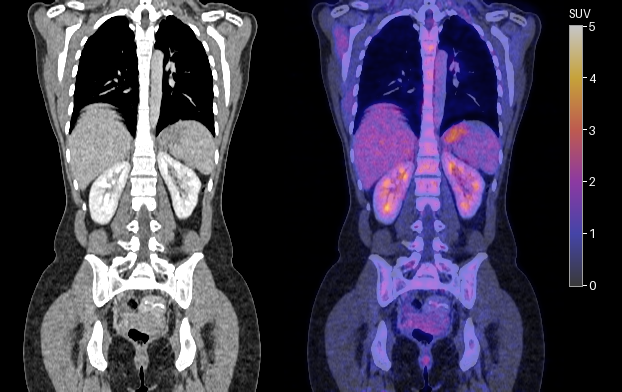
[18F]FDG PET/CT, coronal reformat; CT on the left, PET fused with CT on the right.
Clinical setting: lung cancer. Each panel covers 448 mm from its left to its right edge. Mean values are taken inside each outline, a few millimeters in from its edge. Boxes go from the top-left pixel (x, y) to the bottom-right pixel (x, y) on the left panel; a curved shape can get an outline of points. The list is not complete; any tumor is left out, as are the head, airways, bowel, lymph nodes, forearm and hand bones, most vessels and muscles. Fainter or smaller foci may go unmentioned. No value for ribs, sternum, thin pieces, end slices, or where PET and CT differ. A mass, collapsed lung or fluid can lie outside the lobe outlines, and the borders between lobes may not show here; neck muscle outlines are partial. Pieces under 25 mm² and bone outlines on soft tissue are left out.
The plane lies in the back part of the trunk.
On this slice:
- Left adrenal gland: (159, 146) to (161, 151)
- Right adrenal gland: (126, 154) to (129, 160)
- Left kidney: (157, 152) to (200, 218); SUVmean 2.0
- Right kidney: (88, 161) to (129, 222); SUVmean 2.2
- Liver: (69, 105) to (131, 188); SUVmean 1.8
- Left lower lobe: (156, 54) to (214, 136); SUVmean 0.5
- Right lower lobe: (69, 53) to (137, 136); SUVmean 0.6
- Left upper lobe: (154, 15) to (212, 80); SUVmean 0.5
- Right upper lobe: (79, 17) to (134, 63); SUVmean 0.5
- Spleen: (170, 122) to (214, 173); SUVmean 1.6
- Stomach: (159, 128) to (181, 143); SUVmean 2.9
- Aorta: (149, 51) to (162, 130); SUVmean 1.3
- Right deep back muscles: (126, 0) to (136, 7)
- Left gluteus maximus: (205, 294) to (236, 391); SUVmean 0.4
- Right gluteus maximus: (43, 293) to (79, 391); SUVmean 0.4
- Left gluteus medius: (194, 261) to (216, 322); SUVmean 0.5
- Right gluteus medius: (71, 261) to (91, 305); SUVmean 0.5
- Left psoas: (157, 178) to (174, 237); SUVmean 0.8
- Right psoas: (113, 182) to (129, 232); SUVmean 0.7
- Left ilium: (174, 251) to (202, 308); SUVmean 1.3
- Left hip bone: (175, 317) to (195, 370); SUVmean 1.1
- Right ilium: (84, 255) to (108, 307); SUVmean 1.3
- Right hip bone: (87, 321) to (106, 370); SUVmean 1.1
- Sacrum: (109, 264) to (175, 297); SUVmean 1.4
- Left clavicle: (202, 11) to (222, 22); SUVmean 0.8
- Right clavicle: (68, 0) to (83, 10)
- Left scapula: outline (211, 23) (217, 32) (221, 32) (223, 38) (223, 55) (228, 66) (227, 104) (220, 47) (217, 41) (207, 33) (207, 26) and (226, 13) to (241, 25); SUVmean 0.8
- Right scapula: outline (77, 23) (79, 25) (67, 43) (64, 65) (59, 80) (58, 60) (65, 44) (66, 26) and (48, 4) to (64, 18); SUVmean 1.0
- Vertebrae (parts of 18 levels): (140, 0) to (150, 3) and (134, 4) to (155, 14) and (125, 9) to (139, 20) and (149, 9) to (162, 20) and (135, 26) to (153, 40) and (137, 41) to (152, 53) and (137, 54) to (150, 67) and (138, 68) to (148, 80) and (139, 81) to (147, 93) and (139, 94) to (147, 108) and (138, 111) to (147, 123) and (137, 126) to (148, 140) and (134, 143) to (153, 157) and (131, 159) to (155, 173) and (131, 178) to (155, 194) and (132, 197) to (155, 209) and (127, 221) to (136, 232) and (151, 221) to (159, 230) and (118, 236) to (137, 250) and (149, 238) to (162, 250) and (113, 253) to (134, 271) and (132, 253) to (173, 277); SUVmean 1.9
- Right ribs: outline (120, 9) (123, 9) (125, 12) (123, 14) (114, 14) (113, 16) (109, 16) (104, 22) (100, 23) (97, 27) (95, 27) (95, 24) (99, 19) (101, 19) (102, 17) (106, 17) (107, 15) (112, 15) and (129, 24) to (134, 29) and (80, 38) to (86, 46) and (76, 51) to (79, 59) and (72, 66) to (76, 76) and (69, 84) to (73, 95) and (68, 103) to (72, 113) and (65, 122) to (68, 134) and (66, 150) to (69, 160) and (74, 180) to (76, 188) and (82, 203) to (85, 209)
- Left ribs: (163, 9) to (170, 14) and (190, 24) to (198, 35) and (154, 24) to (157, 31) and (203, 41) to (208, 50) and (209, 56) to (214, 67) and (213, 71) to (216, 80) and (214, 86) to (217, 97) and (213, 103) to (216, 113) and (215, 122) to (217, 134) and (215, 152) to (217, 162) and (208, 180) to (211, 190)